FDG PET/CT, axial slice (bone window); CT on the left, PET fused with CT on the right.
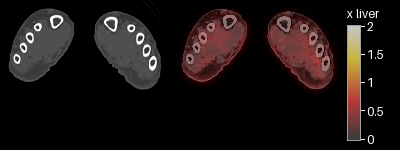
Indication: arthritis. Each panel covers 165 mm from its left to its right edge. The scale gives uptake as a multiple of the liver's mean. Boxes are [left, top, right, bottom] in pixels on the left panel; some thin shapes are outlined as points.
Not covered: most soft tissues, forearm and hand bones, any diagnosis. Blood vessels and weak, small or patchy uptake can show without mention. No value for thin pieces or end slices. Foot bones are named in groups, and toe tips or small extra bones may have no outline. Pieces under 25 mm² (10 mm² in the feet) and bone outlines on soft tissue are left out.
Ankle or foot level.
On this slice:
- Left metatarsal bones: outline 128,25 133,25 137,31 142,32 145,42 150,44 151,53 156,57 156,68 153,71 149,70 148,60 143,56 142,48 137,43 136,34 126,28 and [103, 15, 118, 31]; mean uptake 0.2 times the liver's
- Right metatarsal bones: outline 36,23 41,23 41,30 36,32 33,42 27,46 27,51 21,54 19,63 14,62 14,54 19,53 20,43 25,39 26,32 32,31 and [50, 14, 62, 28]